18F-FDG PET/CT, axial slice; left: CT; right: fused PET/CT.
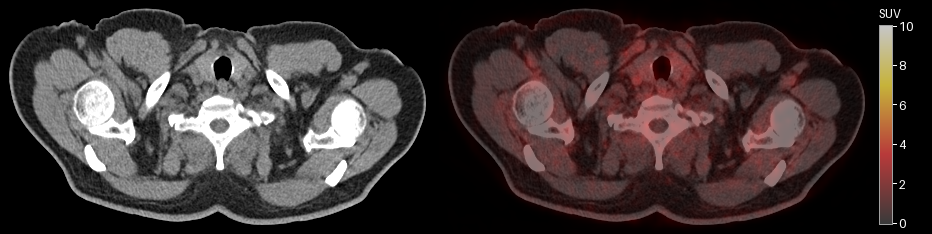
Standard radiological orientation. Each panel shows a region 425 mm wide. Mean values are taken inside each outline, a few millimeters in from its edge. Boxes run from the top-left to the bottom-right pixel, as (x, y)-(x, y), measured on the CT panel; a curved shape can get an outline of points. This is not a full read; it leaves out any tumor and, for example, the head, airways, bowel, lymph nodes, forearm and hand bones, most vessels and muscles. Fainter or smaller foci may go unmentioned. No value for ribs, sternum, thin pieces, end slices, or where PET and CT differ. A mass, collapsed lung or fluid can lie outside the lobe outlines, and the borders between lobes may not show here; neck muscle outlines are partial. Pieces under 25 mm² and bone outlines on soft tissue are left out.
Lower neck and top of the chest.
[{"structure": "left thyroid lobe", "location": "(228, 50)-(248, 80)", "uptake": "SUVmean 2.0"}, {"structure": "right thyroid lobe", "location": "(195, 50)-(216, 81)", "uptake": "SUVmean 1.6"}, {"structure": "left deep back muscles", "location": "(226, 136)-(253, 168)", "uptake": "SUVmean 1.2"}, {"structure": "right deep back muscles", "location": "(183, 134)-(213, 165)", "uptake": "SUVmean 1.0"}, {"structure": "left clavicle", "location": "(266, 70)-(289, 100)", "uptake": "SUVmean 0.9"}, {"structure": "right clavicle", "location": "(146, 72)-(169, 110)", "uptake": "SUVmean 0.8"}, {"structure": "left humerus", "location": "(331, 99)-(365, 139)", "uptake": "SUVmean 0.5"}, {"structure": "right humerus", "location": "(73, 81)-(114, 127)", "uptake": "SUVmean 0.6"}, {"structure": "left scapula", "location": "(303, 127)-(356, 150) and (326, 160)-(346, 185)", "uptake": "SUVmean 1.2"}, {"structure": "right scapula", "location": "(86, 117)-(134, 143) and (84, 145)-(104, 171)", "uptake": "SUVmean 1.1"}, {"structure": "vertebrae (parts of two levels)", "location": "(201, 96)-(233, 107) and outline (201, 108) (212, 113) (233, 108) (241, 119) (259, 123) (243, 128) (228, 140) (222, 149) (222, 168) (217, 167) (214, 143) (204, 133) (194, 128) (175, 128) (175, 123) (180, 120) (196, 119)", "uptake": "SUVmean 1.4"}, {"structure": "right rib", "location": "(169, 114)-(185, 125)"}, {"structure": "left rib", "location": "(247, 111)-(273, 124)"}]